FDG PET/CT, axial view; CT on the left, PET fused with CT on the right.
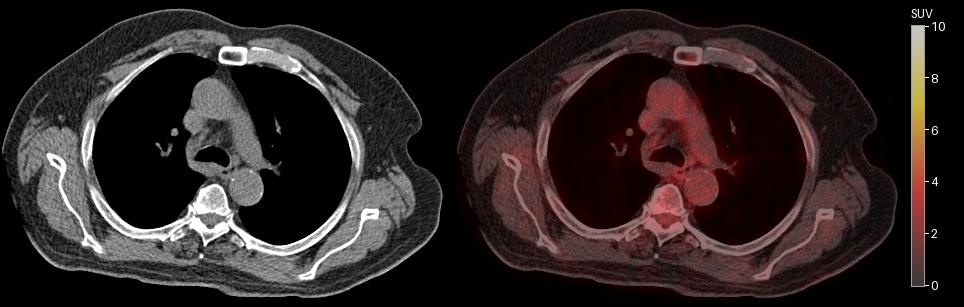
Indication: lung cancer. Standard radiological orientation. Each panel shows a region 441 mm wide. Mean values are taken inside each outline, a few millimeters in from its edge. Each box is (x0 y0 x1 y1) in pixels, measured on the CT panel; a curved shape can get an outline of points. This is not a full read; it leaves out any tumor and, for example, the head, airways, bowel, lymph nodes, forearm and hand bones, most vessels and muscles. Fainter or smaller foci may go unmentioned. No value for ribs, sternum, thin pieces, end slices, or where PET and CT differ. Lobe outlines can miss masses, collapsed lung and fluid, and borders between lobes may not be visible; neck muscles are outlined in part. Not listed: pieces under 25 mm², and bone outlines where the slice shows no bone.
The slice passes through the chest.
Left lower lobe, (240 195 327 243), SUVmean about 0.5. The right lower lobe is at (115 194 193 226). Left upper lobe (234 66 350 219): SUVmean about 0.5. The right upper lobe is at (94 54 214 206), SUVmean about 0.5. Aorta, (192 78 231 117) and (229 169 263 205), SUVmean about 2.0. The pulmonary artery is at (234 115 263 168). Left deep back muscles, (209 238 245 262), SUVmean about 0.8. The right deep back muscles are at (166 234 199 257), SUVmean about 1.0. Left scapula: outline 367,208 377,209 377,217 365,220 351,243 323,259 313,277 300,277 330,251 354,237 359,229 362,211. The right scapula is at outline 48,153 58,156 65,163 61,187 70,206 80,217 85,231 100,245 99,250 82,243 82,227 63,199 58,185 60,172 49,161. Sternum: (219 46 250 64). Vertebrae (parts of two levels), (194 184 228 214) and (192 218 200 223) and (191 223 228 243) and (171 231 183 240) and (232 237 242 245), SUVmean about 2.1. The right ribs are at outline 158,54 162,54 150,65 141,69 117,94 111,94 107,97 112,89 122,83 132,72 and (81 123 94 169) and outline 92,190 96,190 97,196 118,218 137,229 169,225 185,217 190,206 194,212 188,222 165,239 127,236 98,210. Left ribs: (298 70 325 93) and outline 337,112 342,115 356,138 359,149 357,166 355,166 357,163 352,159 348,137 338,119 and outline 343,206 344,210 327,233 302,250 288,254 248,247 228,222 230,212 233,223 249,236 272,246 285,246 313,234.